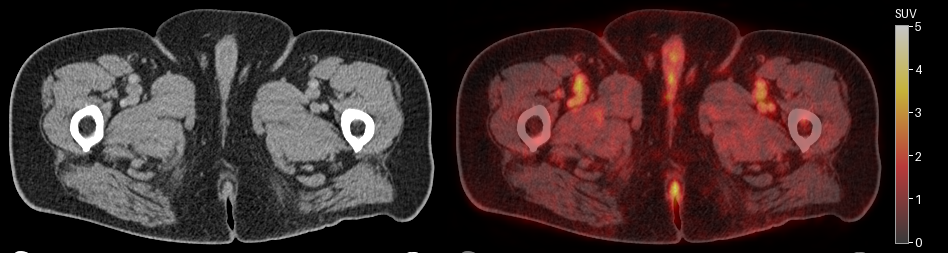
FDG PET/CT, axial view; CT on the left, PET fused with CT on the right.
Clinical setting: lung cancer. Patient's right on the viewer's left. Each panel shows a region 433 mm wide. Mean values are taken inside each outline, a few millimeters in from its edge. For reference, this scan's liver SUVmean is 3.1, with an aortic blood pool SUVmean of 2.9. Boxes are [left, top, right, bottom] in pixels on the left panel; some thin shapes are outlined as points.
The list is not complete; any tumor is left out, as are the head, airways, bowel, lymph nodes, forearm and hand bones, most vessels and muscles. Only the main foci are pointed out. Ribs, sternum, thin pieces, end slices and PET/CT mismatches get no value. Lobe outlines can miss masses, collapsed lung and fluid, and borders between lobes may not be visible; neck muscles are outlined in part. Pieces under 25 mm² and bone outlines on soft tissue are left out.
Upper thighs.
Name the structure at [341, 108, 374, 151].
Left femur, mean SUV 1.0.
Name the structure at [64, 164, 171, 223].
Right gluteus maximus, mean SUV 0.7.
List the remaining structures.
Right femur: [70, 105, 103, 150]; mean SUV 0.9
Left gluteus maximus: [305, 165, 386, 207]; mean SUV 0.7